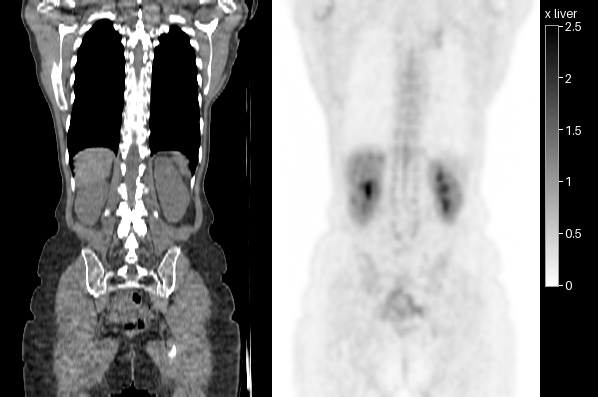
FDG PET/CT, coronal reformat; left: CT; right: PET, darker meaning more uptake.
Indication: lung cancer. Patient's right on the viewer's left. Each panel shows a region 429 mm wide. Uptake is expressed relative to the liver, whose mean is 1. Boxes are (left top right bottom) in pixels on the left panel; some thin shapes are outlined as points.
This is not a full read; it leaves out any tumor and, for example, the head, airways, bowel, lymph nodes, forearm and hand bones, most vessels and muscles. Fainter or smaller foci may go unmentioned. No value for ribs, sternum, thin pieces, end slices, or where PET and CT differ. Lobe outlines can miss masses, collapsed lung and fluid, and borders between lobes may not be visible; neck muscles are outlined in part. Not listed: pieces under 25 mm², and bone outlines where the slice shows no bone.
The plane lies in the back part of the trunk.
Outlined structures:
- Left kidney: (157 181 189 221) and (158 159 164 165); mean uptake 1.2 times the liver's
- Right kidney: (75 184 104 221)
- Liver: (74 147 112 187); mean uptake on this slice 1.0 times the whole liver's mean
- Left lower lobe: (149 56 198 171); mean uptake 0.2 times the liver's
- Right lower lobe: (68 56 123 158); mean uptake 0.2 times the liver's
- Left upper lobe: (155 28 194 62); mean uptake 0.2 times the liver's
- Right upper lobe: (78 19 123 62); mean uptake 0.2 times the liver's
- Spleen: (174 156 188 174)
- Left deep back muscles: (142 219 167 258) and (143 3 159 30); mean uptake 0.3 times the liver's
- Right deep back muscles: (94 228 121 265) and (120 3 136 27); mean uptake 0.3 times the liver's
- Left gluteus maximus: (149 272 210 396); mean uptake 0.3 times the liver's
- Right gluteus maximus: (54 269 115 393); mean uptake 0.3 times the liver's
- Left gluteus medius: (177 256 191 283); mean uptake 0.3 times the liver's
- Right gluteus medius: (72 256 84 283); mean uptake 0.3 times the liver's
- Right psoas: (113 166 117 187)
- Left ilium: (158 250 179 296); mean uptake 0.5 times the liver's
- Left ischium: (168 347 175 358)
- Right ilium: (82 250 104 296); mean uptake 0.5 times the liver's
- Sacrum: (103 266 159 293); mean uptake 0.4 times the liver's
- Left clavicle: (201 0 208 2)
- Right clavicle: (57 0 74 5)
- Left scapula: outline 213,19 216,19 216,24 214,30 212,31 210,38 211,41 211,62 210,63 209,83 208,84 207,93 204,93 208,80 208,66 209,65 209,59 211,50 210,49 208,34 204,33 203,30 200,30 200,28 197,27 197,22 198,25 209,25 210,22 213,21 and (218 0 234 15); mean uptake 0.3 times the liver's
- Right scapula: outline 59,25 69,25 70,28 74,28 72,33 65,34 61,44 61,87 66,108 60,108 56,102 52,83 52,69 54,63 56,66 59,65 60,58 and (38 0 56 12); mean uptake 0.4 times the liver's
- Vertebrae (parts of 17 levels): (137 0 140 2) and (138 9 140 21) and (135 22 143 30) and (122 25 150 43) and (150 28 156 37) and (127 41 136 46) and (142 41 151 49) and (129 53 132 65) and (144 53 146 62) and (127 69 134 80) and (141 69 146 80) and (126 81 146 96) and (125 97 146 108) and (124 109 146 127) and (122 128 146 143) and (121 144 128 158) and (139 147 146 158) and (121 163 124 174) and (138 166 144 174) and (136 178 147 199) and (118 184 126 196) and (116 200 146 233) and (105 209 110 215) and (142 222 145 233) and (118 225 121 237) and (125 234 137 249) and (126 250 136 262); mean uptake 0.6 times the liver's
- Right ribs: (89 13 113 21) and (80 25 90 33) and (114 25 120 30) and (74 38 80 49) and (122 38 126 46) and (124 50 128 58) and (71 56 76 68) and (125 66 128 71) and (70 75 74 87) and (71 94 74 105) and (66 116 69 130) and (65 150 67 162) and (71 178 73 190)
- Left ribs: (170 16 183 21) and (158 25 167 33) and (183 28 193 33) and (152 41 157 46) and (190 41 197 49) and (149 50 153 58) and (196 59 201 68) and (147 63 151 71) and (197 75 200 87) and (148 78 150 87) and (198 94 200 105) and (200 119 203 133) and (199 147 201 162) and (191 178 194 183)
Increased uptake in or close to the right kidney lies at (93 184 98 196); peak over 2.5 x liver, where the scale ends.